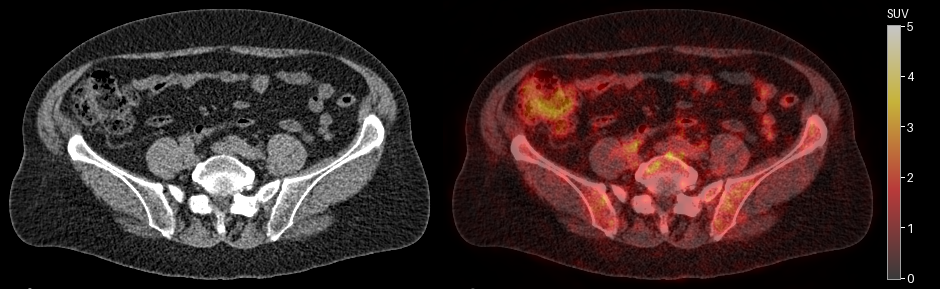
PET/CT with FDG, axial view; CT on the left, PET fused with CT on the right.
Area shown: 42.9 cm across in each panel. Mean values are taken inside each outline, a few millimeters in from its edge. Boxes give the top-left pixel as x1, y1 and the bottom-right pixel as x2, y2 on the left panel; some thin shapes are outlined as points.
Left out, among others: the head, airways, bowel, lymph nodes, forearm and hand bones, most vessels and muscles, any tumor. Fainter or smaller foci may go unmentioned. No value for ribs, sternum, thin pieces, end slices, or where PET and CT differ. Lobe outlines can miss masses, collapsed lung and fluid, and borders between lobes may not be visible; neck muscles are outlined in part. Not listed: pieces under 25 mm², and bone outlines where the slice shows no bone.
Pelvic level.
Left iliac artery, x1=228 y1=136 x2=264 y2=158, mean SUV 1.5. Right iliac artery at x1=179 y1=135 x2=193 y2=154. Left iliac vein: x1=212 y1=143 x2=239 y2=154. The right iliac vein is at x1=183 y1=152 x2=198 y2=166. Left paraspinal muscles, x1=229 y1=220 x2=262 y2=246, mean SUV 0.8. The right paraspinal muscles are at x1=179 y1=215 x2=216 y2=246, mean SUV 0.7. Left gluteus maximus x1=294 y1=216 x2=331 y2=235: mean SUV 0.7. The right gluteus maximus is at x1=114 y1=218 x2=150 y2=235. Left gluteus medius, x1=300 y1=150 x2=378 y2=217, mean SUV 0.8. The right gluteus medius is at x1=75 y1=164 x2=144 y2=219, mean SUV 0.8. The left iliopsoas muscle is at outline 357,129 355,142 338,157 313,171 304,174 279,172 266,163 266,147 275,135 298,139 304,149 301,168 305,169 342,149, mean SUV 1.0. The right psoas muscle is at x1=148 y1=139 x2=181 y2=175, mean SUV 1.0. Left iliac bone, outline 369,113 381,121 384,129 381,143 323,175 305,193 291,218 291,225 278,239 269,240 266,234 268,221 282,191 283,181 324,169 344,155 357,142, mean SUV 1.9. Right iliac bone, outline 75,133 82,136 92,152 117,169 148,183 161,184 161,192 174,220 170,239 149,225 145,206 121,178 93,163 71,157 68,143, mean SUV 1.7. Sacrum, x1=240 y1=179 x2=279 y2=206 and x1=168 y1=186 x2=184 y2=202 and x1=189 y1=196 x2=205 y2=203, mean SUV 1.8. Vertebra, x1=192 y1=155 x2=253 y2=189 and x1=231 y1=199 x2=250 y2=215 and x1=194 y1=201 x2=210 y2=212 and x1=217 y1=215 x2=224 y2=231, mean SUV 2.0.